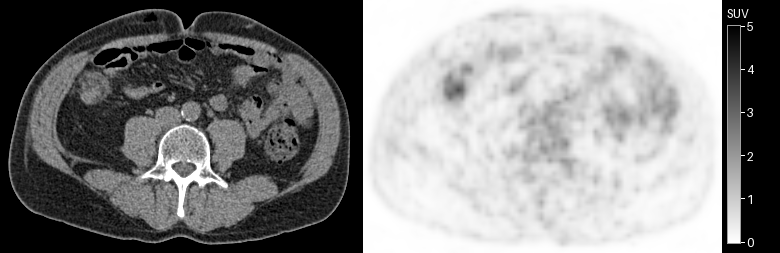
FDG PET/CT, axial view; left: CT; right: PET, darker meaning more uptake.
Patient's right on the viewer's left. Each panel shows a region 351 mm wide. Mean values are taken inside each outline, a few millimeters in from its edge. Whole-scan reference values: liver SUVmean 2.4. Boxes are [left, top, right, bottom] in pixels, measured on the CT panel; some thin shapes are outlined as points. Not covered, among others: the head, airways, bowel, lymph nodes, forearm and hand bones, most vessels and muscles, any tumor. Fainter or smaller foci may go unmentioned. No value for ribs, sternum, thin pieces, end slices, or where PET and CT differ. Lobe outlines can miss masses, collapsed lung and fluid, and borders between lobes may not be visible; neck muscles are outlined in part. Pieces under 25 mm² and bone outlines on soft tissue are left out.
The slice passes through the abdomen.
On this slice:
- Aorta: [182, 101, 199, 119]; SUVmean 1.7, below the liver
- Inferior vena cava: [156, 106, 179, 125]; SUVmean 1.3, below the liver
- Left deep back muscles: [188, 186, 249, 228]; SUVmean 0.5
- Right deep back muscles: [113, 183, 176, 225]; SUVmean 0.5
- Left psoas: [210, 120, 244, 170]; SUVmean 0.5
- Right psoas: [125, 117, 158, 165]; SUVmean 0.6
- Vertebra: outline 179,126 193,127 204,135 209,144 210,170 226,183 223,187 211,180 199,185 195,179 191,180 184,189 182,216 177,214 179,186 172,177 167,180 164,177 142,177 156,165 163,135; SUVmean 1.4